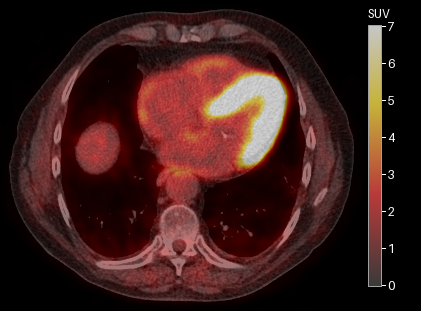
[18F]FDG PET/CT, transverse slice; fused image.
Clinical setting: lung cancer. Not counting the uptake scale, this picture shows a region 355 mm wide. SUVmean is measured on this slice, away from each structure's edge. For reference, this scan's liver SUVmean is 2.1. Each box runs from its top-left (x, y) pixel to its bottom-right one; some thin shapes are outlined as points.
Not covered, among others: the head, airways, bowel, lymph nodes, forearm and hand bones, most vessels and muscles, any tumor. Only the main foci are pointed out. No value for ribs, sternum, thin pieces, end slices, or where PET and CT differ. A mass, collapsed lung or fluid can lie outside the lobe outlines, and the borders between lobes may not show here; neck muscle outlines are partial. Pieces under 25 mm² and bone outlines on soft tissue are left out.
Lower chest and upper abdomen.
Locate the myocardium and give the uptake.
Outline (252, 71) (266, 71) (280, 81) (284, 91) (283, 115) (274, 137) (264, 149) (246, 163) (235, 164) (233, 159) (261, 137) (272, 118) (275, 109) (272, 85) (266, 80) (252, 81) (229, 106) (208, 110) (203, 115) (202, 111) (236, 78); above SUV 7, the top of the scale.
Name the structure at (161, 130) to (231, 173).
Left atrium, SUVmean 2.0, similar to the liver.
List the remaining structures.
Vertebrae (parts of two levels): (159, 205) to (198, 255) and (172, 259) to (184, 274); SUVmean 1.2
Aorta: (165, 172) to (197, 201); SUVmean 1.9, similar to the liver
Right lower lobe: (62, 116) to (158, 257); SUVmean 0.6, well below the liver
Left upper lobe: outline (270, 56) (274, 56) (283, 68) (298, 105) (303, 155) (295, 192) (269, 173) (244, 180) (238, 178) (257, 167) (273, 149) (284, 123) (290, 96); SUVmean 0.5, well below the liver
Sternum: (179, 30) to (203, 41)
Left scapula: (315, 190) to (325, 204)
Left deep back muscles: (184, 262) to (232, 286); SUVmean 1.3
Left ribs: (298, 87) to (304, 115) and (307, 127) to (314, 149) and (302, 162) to (310, 187) and (276, 208) to (299, 247) and outline (198, 236) (201, 236) (206, 246) (215, 255) (242, 267) (224, 267) (211, 263) (196, 246)
Left ventricle: (201, 81) to (274, 158); SUVmean 4.7, well above the liver
Right deep back muscles: (128, 262) to (172, 284); SUVmean 1.3
Right atrium: (136, 76) to (194, 138); SUVmean 2.2, similar to the liver
Right ventricle: (172, 53) to (255, 112); SUVmean 2.4, similar to the liver
Right middle lobe: (62, 47) to (141, 147); SUVmean 0.5, well below the liver
Liver: (81, 127) to (115, 145)
Right ribs: (62, 70) to (77, 103) and (54, 123) to (60, 144) and (52, 156) to (60, 177) and (58, 194) to (69, 226) and outline (157, 236) (161, 239) (161, 245) (140, 266) (106, 268) (96, 263) (134, 258) (144, 252)
Left lower lobe: (204, 174) to (295, 257); SUVmean 0.7, well below the liver